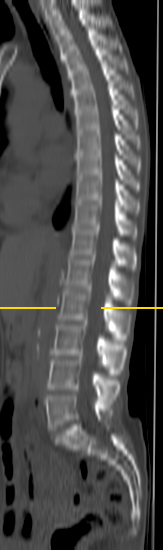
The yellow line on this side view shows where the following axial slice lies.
The slice is at L2.
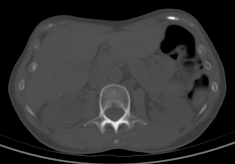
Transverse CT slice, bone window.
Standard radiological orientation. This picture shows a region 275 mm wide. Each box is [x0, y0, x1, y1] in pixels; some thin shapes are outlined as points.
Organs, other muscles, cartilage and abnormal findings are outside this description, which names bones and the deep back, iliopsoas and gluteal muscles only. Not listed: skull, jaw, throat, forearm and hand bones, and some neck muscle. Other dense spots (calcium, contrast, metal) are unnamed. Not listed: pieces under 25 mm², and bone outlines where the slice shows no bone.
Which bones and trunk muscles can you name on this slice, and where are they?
L2 vertebra at outline 111,84 126,89 129,113 145,124 135,121 129,127 122,122 115,131 110,123 105,123 102,132 93,122 84,125 99,115 101,90. The right 11th rib is at [26, 108, 33, 115]. The left deep back muscles are at [122, 125, 175, 148]. Right deep back muscles: [56, 127, 113, 148]. Left psoas at [132, 90, 144, 115]. Right psoas: [85, 93, 94, 115].